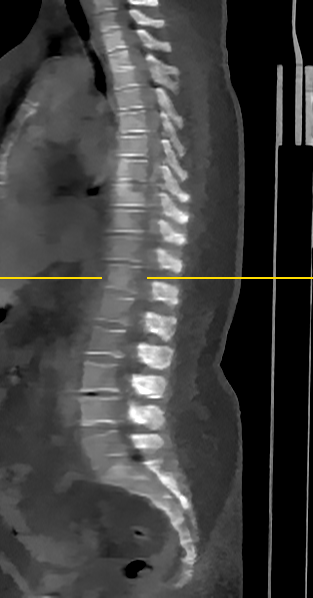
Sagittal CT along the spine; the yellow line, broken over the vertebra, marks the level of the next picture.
The line crosses the T12 vertebral body.
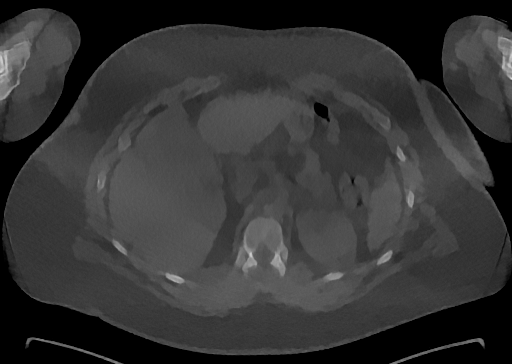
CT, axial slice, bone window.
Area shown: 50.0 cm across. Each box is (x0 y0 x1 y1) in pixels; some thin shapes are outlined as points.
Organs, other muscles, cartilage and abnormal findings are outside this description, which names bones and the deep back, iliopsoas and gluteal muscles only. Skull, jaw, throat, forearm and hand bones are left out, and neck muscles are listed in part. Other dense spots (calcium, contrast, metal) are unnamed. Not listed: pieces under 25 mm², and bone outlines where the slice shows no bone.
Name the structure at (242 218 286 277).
T12 vertebra.
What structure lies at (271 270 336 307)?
Left deep back muscles.
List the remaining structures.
Left 8th rib: (397 147 405 159)
Left 11th rib: (321 272 342 281)
Left humerus: (494 34 511 77)
Left 10th rib: (377 250 391 264)
Left 7th rib: (381 119 390 129)
Right 9th rib: (97 174 105 189)
Right 11th rib: (160 271 183 283)
Left 9th rib: (408 191 413 207)
Right deep back muscles: (186 273 259 309)
Right 12th rib: (236 250 244 264)
Right 8th rib: (118 140 130 149)
Right humerus: (0 40 29 99)
Right 10th rib: (112 239 126 255)